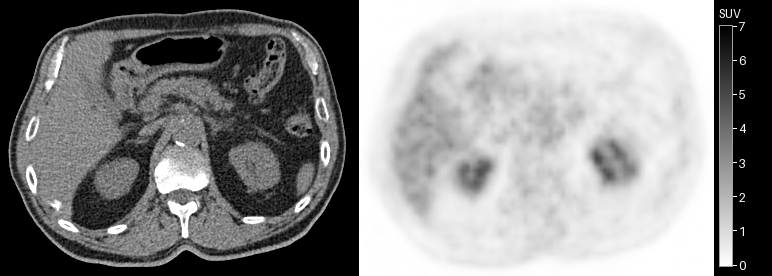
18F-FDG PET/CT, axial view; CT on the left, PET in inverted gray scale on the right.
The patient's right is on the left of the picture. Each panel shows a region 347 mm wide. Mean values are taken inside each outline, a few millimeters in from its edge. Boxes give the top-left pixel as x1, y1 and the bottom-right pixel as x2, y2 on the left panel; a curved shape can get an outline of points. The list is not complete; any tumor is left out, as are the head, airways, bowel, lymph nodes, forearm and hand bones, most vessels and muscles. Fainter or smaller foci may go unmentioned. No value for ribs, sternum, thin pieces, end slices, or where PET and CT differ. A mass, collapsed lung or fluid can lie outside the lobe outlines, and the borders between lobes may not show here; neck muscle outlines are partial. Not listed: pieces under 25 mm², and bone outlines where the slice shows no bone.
Abdomen.
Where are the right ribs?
At x1=27 y1=116 x2=38 y2=138 and x1=27 y1=165 x2=35 y2=192 and x1=58 y1=219 x2=77 y2=230 and x1=107 y1=225 x2=125 y2=232.
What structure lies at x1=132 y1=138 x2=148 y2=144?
Right adrenal.
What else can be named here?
Right psoas muscle: x1=147 y1=184 x2=154 y2=193
Aorta: x1=170 y1=118 x2=201 y2=144; mean SUV 1.9
Spleen: x1=296 y1=164 x2=314 y2=193
Left adrenal: x1=206 y1=116 x2=225 y2=133
Pancreas: x1=146 y1=76 x2=232 y2=109; mean SUV 1.4
Right paraspinal muscles: x1=109 y1=215 x2=177 y2=250; mean SUV 0.7
Left paraspinal muscles: x1=192 y1=208 x2=254 y2=244; mean SUV 0.8
Gallbladder: x1=92 y1=85 x2=112 y2=110; mean SUV 1.2
Stomach with its contents: x1=112 y1=34 x2=226 y2=87; mean SUV 0.9
Left ribs: x1=315 y1=98 x2=328 y2=120 and x1=321 y1=142 x2=329 y2=164 and x1=295 y1=196 x2=309 y2=210 and x1=244 y1=216 x2=263 y2=223
Portal or splenic vein: x1=139 y1=98 x2=161 y2=110 and x1=182 y1=93 x2=206 y2=107
Right kidney: x1=93 y1=158 x2=138 y2=198; mean SUV 3.5
Vertebra: x1=155 y1=164 x2=206 y2=192 and x1=169 y1=202 x2=197 y2=237; mean SUV 1.4
Liver: x1=35 y1=37 x2=123 y2=217; mean SUV 2.2
IVC: x1=139 y1=121 x2=158 y2=135
Left kidney: x1=229 y1=142 x2=280 y2=189; mean SUV 3.4
On PET there is increased uptake at x1=235 y1=152 x2=243 y2=164, x1=243 y1=168 x2=254 y2=178 and x1=256 y1=148 x2=261 y2=155, in or next to the left kidney (brightest of these: SUV up to 5.1 here). On PET there is increased uptake at x1=113 y1=164 x2=129 y2=186, in or next to the right kidney (SUV up to 4.8 here).